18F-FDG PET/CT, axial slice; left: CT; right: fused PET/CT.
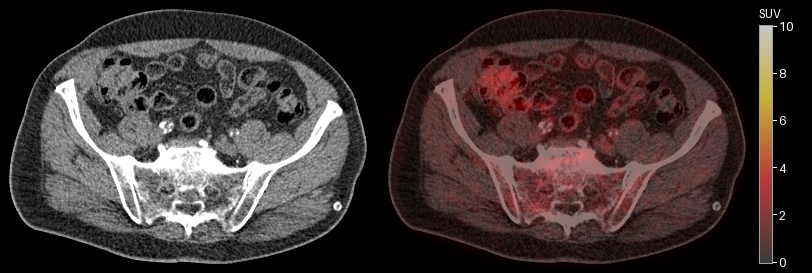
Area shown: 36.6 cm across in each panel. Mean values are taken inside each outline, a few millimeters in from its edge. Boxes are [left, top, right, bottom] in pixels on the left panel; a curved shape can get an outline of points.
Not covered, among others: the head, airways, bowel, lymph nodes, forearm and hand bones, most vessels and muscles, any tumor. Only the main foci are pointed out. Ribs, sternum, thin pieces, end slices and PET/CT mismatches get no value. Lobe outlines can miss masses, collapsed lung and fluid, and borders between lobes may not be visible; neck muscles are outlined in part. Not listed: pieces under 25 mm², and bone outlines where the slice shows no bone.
The slice passes through the pelvis.
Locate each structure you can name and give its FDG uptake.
Left iliac artery at [230, 129, 238, 136]. Right iliac artery: [159, 120, 172, 131]. Left iliac vein at [214, 142, 238, 154]. Right iliac vein: [151, 129, 161, 142]. Left deep back muscles, [197, 225, 220, 242], SUVmean 0.6. The right deep back muscles are at [151, 222, 183, 239], SUVmean 0.8. Left gluteus maximus [242, 191, 329, 241]: SUVmean 0.7. Right gluteus maximus [44, 174, 129, 231]: SUVmean 0.8. Left gluteus medius, outline 336,128 343,128 346,132 346,148 338,170 324,181 272,207 261,207 262,197 271,183 320,151, SUVmean 0.9. Right gluteus medius, [40, 108, 113, 194], SUVmean 0.9. Left gluteus minimus at [310, 128, 330, 154]. The right gluteus minimus is at outline 57,100 61,100 66,106 73,128 89,146 92,154 80,150 65,133, SUVmean 1.0. Left iliopsoas, [234, 109, 321, 161], SUVmean 0.8. Right iliopsoas [80, 105, 152, 153]: SUVmean 0.9. The left ilium is at outline 330,100 340,106 341,113 327,123 309,151 270,175 249,218 240,228 230,230 234,211 250,178 250,163 269,165 300,149 318,128, SUVmean 1.2. Right ilium, outline 71,78 79,116 93,141 111,154 132,157 127,167 141,212 140,222 134,221 125,210 107,162 77,131 64,97 56,90 60,83, SUVmean 1.2. The sacrum is at [128, 145, 250, 234], SUVmean 1.5.